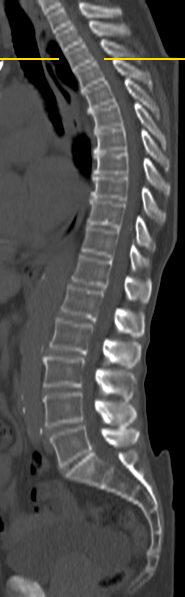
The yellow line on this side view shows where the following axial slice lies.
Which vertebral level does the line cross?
The slice is at T3.
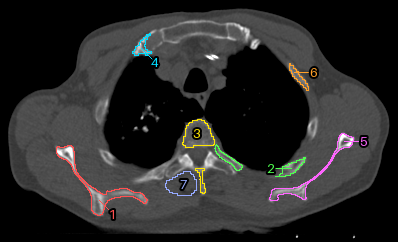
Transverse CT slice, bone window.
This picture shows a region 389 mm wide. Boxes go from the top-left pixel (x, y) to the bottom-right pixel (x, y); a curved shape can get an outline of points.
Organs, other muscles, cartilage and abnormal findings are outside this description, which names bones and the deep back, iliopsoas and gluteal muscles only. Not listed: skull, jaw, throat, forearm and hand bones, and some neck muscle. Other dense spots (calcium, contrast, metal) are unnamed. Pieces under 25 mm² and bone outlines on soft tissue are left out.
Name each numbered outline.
1: right scapula
2: left 4th rib
3: T3 vertebra
4: right 1st rib
5: left scapula
6: left 2nd rib
7: right deep back muscles
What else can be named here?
Part of T4: (203, 151) to (234, 175) and (166, 154) to (194, 178)
Left 1st rib: (237, 25) to (259, 48)
Left 3rd rib: (308, 117) to (316, 139)
Right 2nd rib: (95, 99) to (107, 124)
Right 3rd rib: (100, 149) to (114, 165)
Right 4th rib: outline (180, 147) (178, 157) (165, 169) (161, 178) (135, 181) (135, 179) (144, 176) (157, 166) (171, 160)
Sternum: (160, 20) to (227, 43)
Left deep back muscles: (206, 171) to (239, 195)